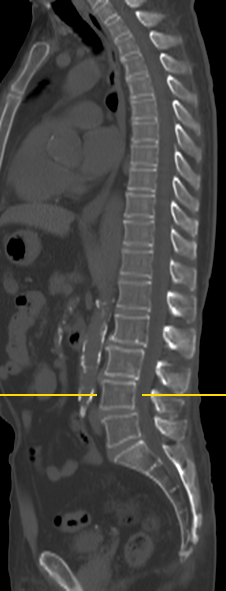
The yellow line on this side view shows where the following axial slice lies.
The slice is at L4.
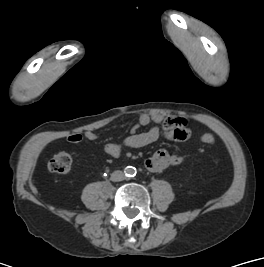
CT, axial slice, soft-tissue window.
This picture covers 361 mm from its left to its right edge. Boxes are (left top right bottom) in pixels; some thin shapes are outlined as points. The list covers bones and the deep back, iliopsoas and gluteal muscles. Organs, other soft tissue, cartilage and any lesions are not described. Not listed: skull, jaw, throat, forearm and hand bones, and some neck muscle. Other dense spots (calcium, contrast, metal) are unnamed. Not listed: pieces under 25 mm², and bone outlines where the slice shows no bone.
The part of L3 is at (119 221 126 228) and (129 237 135 241). L4 vertebra at (110 184 162 233). Left deep back muscles: (136 222 173 248). Right deep back muscles: (83 220 125 250). Left psoas: (151 180 171 211). The right psoas is at (84 181 109 209).